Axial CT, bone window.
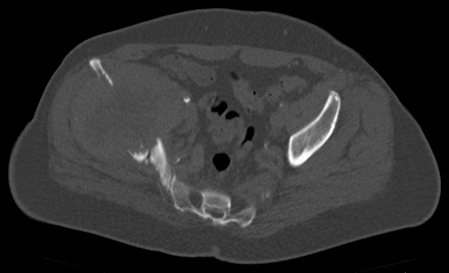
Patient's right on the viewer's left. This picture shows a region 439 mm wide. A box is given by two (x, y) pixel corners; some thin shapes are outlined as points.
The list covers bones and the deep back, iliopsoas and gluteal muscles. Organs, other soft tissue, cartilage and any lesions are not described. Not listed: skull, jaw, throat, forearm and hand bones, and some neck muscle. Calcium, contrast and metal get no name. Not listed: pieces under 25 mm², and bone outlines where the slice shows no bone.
Pelvic level.
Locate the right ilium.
At (128, 137)-(172, 188) and (90, 58)-(112, 85).
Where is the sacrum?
Outline (174, 175) (176, 180) (189, 187) (187, 199) (194, 207) (202, 205) (200, 190) (205, 189) (229, 197) (233, 214) (252, 206) (255, 214) (249, 225) (240, 226) (235, 220) (220, 225) (189, 209) (180, 211) (174, 206) (168, 188).
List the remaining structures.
Right gluteus medius: outline (68, 80) (76, 80) (82, 89) (75, 100) (75, 123) (83, 142) (92, 146) (98, 156) (109, 154) (121, 162) (79, 162) (65, 157) (57, 149) (53, 139) (53, 109) (61, 86)
Right gluteus maximus: outline (55, 154) (104, 180) (162, 197) (173, 211) (172, 220) (164, 222) (139, 209) (62, 184) (50, 168)
Left ilium: (288, 90)-(340, 166)
Right iliopsoas: outline (112, 63) (144, 66) (161, 74) (177, 90) (177, 117) (166, 93) (160, 91) (156, 83) (125, 69) (112, 74) (107, 68)
Left gluteus medius: outline (371, 94) (380, 97) (385, 104) (388, 122) (386, 164) (345, 175) (304, 179) (312, 170) (342, 158) (362, 134) (364, 101)
Left gluteus minimus: outline (351, 93) (362, 97) (356, 126) (343, 148) (323, 160) (319, 155) (339, 128) (344, 102)
Left iliopsoas: (283, 73)-(344, 128)
Left gluteus maximus: outline (385, 165) (384, 183) (374, 194) (299, 219) (269, 234) (254, 232) (255, 220) (296, 190)
Right gluteus minimus: (80, 71)-(93, 88)